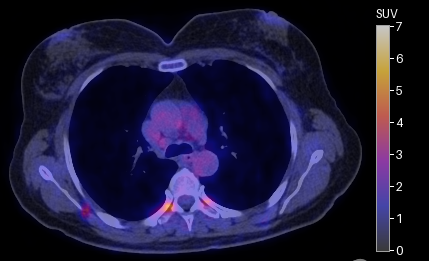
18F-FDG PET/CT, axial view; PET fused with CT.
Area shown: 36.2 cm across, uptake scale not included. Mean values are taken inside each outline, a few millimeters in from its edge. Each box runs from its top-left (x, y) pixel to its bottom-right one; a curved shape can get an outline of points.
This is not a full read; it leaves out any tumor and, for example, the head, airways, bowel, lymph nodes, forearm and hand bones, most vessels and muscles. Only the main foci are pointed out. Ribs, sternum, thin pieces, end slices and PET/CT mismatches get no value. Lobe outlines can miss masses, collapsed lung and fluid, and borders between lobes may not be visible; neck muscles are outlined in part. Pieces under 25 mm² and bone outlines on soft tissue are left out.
Chest.
[{"structure": "left lower lobe", "location": "(200, 175) to (271, 208)", "uptake": "SUVmean 0.7"}, {"structure": "right lower lobe", "location": "outline (168, 180) (164, 189) (164, 200) (153, 213) (138, 219) (123, 217) (150, 200)"}, {"structure": "left upper lobe", "location": "(179, 61) to (290, 191)", "uptake": "SUVmean 0.5"}, {"structure": "right upper lobe", "location": "(69, 66) to (176, 217)", "uptake": "SUVmean 0.4"}, {"structure": "aorta", "location": "(151, 100) to (182, 131) and (192, 151) to (218, 176)", "uptake": "SUVmean 2.1"}, {"structure": "pulmonary artery", "location": "(188, 114) to (205, 136)"}, {"structure": "left deep back muscles", "location": "(194, 214) to (225, 233)", "uptake": "SUVmean 1.2"}, {"structure": "right deep back muscles", "location": "(155, 217) to (185, 236)", "uptake": "SUVmean 1.3"}, {"structure": "left scapula", "location": "(282, 150) to (322, 209)"}, {"structure": "right scapula", "location": "(39, 166) to (78, 205)"}, {"structure": "sternum", "location": "(159, 59) to (186, 71)"}, {"structure": "vertebrae (parts of two levels)", "location": "outline (183, 169) (198, 181) (196, 196) (202, 205) (213, 209) (218, 216) (209, 216) (198, 207) (191, 210) (195, 197) (188, 193) (179, 194) (176, 198) (182, 210) (172, 210) (174, 195) (180, 191) (169, 184) (172, 177) and (182, 214) to (193, 228) and (159, 214) to (168, 222)"}, {"structure": "right ribs", "location": "(80, 69) to (101, 91) and (65, 137) to (84, 196) and (146, 191) to (171, 225) and (99, 214) to (124, 227)"}, {"structure": "left ribs", "location": "(247, 66) to (275, 90) and (291, 123) to (296, 159) and (268, 181) to (285, 207) and outline (202, 188) (210, 200) (239, 213) (233, 216) (222, 216) (201, 199) (200, 190)"}]
Focal uptake at the edge of a right rib, at (165, 204) to (171, 210): peak SUV 4.9 in this picture. At the edge of a vertebra, degenerative change or muscle can take up FDG; infection, inflammation or a tumor can look the same.